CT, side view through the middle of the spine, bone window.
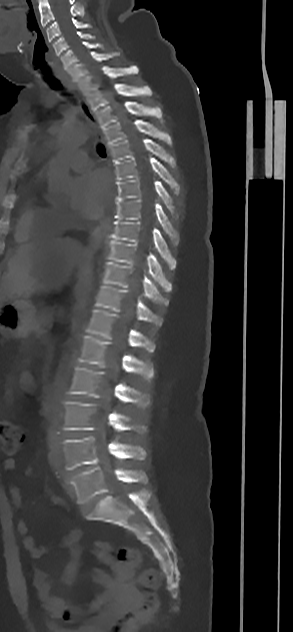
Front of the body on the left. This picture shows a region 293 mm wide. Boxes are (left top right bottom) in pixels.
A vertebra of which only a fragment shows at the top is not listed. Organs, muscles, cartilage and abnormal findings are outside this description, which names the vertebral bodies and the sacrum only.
The vertebral bodies shown are:
- C2: (39 0 55 25) (cut by the top edge)
- C3: (48 22 60 35)
- C4: (54 38 66 50)
- C5: (62 50 75 64)
- C6: (70 62 85 77)
- C7: (81 77 94 90)
- T1: (89 91 104 105)
- T2: (98 108 112 123)
- T3: (105 123 122 139)
- T4: (112 140 130 157)
- T5: (115 158 137 175)
- T6: (118 178 140 197)
- T7: (117 200 141 217)
- T8: (114 220 139 239)
- T9: (111 240 136 260)
- T10: (105 260 130 283)
- T11: (98 284 123 307)
- T12: (89 308 114 334)
- L1: (81 336 105 362)
- L2: (72 366 102 394)
- L3: (66 400 95 427)
- L4: (64 436 97 467)
- L5: (72 468 105 501)
- Sacrum and coccyx: (86 492 178 595)